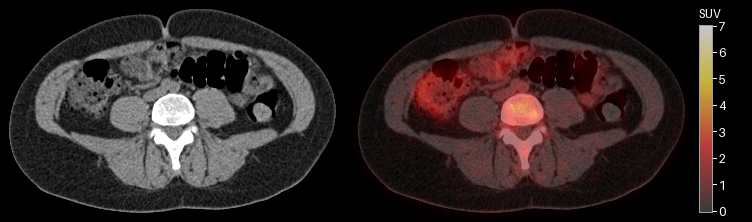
[18F]FDG PET/CT, transverse slice; left: CT; right: fused PET/CT.
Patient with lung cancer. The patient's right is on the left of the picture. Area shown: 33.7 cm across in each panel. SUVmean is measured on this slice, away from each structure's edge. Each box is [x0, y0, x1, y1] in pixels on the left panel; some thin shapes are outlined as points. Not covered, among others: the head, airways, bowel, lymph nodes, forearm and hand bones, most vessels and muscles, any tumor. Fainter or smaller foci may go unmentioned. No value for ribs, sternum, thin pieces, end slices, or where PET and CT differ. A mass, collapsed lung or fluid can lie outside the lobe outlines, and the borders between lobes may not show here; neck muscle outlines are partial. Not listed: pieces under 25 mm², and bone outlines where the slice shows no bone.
Abdominal level.
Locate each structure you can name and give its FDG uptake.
Anatomy and uptake:
- Left common iliac artery: [171, 83, 180, 91]
- Right common iliac artery: [161, 80, 170, 88]
- Left deep back muscles: [182, 140, 243, 183]; SUVmean 0.6
- Right deep back muscles: [110, 143, 169, 186]; SUVmean 0.6
- Left psoas: [194, 89, 232, 125]; SUVmean 0.7
- Right psoas: [111, 97, 149, 129]; SUVmean 0.6
- Vertebra: [151, 94, 193, 125] and outline 185,132 192,135 192,140 181,147 178,154 180,166 173,168 167,147 156,142 154,137 163,134 171,141 177,141; SUVmean 2.9